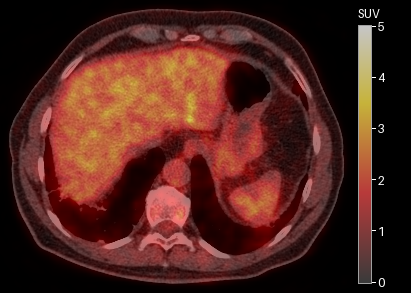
FDG PET/CT, transverse slice; PET fused with CT.
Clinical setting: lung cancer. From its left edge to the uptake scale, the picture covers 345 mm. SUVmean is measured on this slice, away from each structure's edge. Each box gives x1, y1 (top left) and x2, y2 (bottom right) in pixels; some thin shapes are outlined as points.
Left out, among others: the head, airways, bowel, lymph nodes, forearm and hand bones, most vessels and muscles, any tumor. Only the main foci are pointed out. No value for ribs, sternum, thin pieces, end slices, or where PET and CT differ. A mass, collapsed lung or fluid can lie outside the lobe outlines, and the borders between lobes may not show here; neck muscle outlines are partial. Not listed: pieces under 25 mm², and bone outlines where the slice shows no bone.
Level of the lung bases and upper abdomen.
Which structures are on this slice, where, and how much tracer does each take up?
Structures:
- Liver: x1=51 y1=49 x2=231 y2=195; SUVmean 2.4
- Left lower lobe: outline 195,156 204,159 216,201 224,214 251,229 270,226 276,221 291,205 300,182 305,178 293,215 276,234 250,251 237,254 215,248 203,237 192,212 192,159; SUVmean 0.6
- Right lower lobe: x1=45 y1=139 x2=164 y2=241; SUVmean 0.6
- Left upper lobe: x1=292 y1=82 x2=305 y2=100
- Spleen: x1=229 y1=170 x2=281 y2=223; SUVmean 2.0
- Stomach: x1=211 y1=59 x2=271 y2=175; SUVmean 1.0
- Aorta: x1=163 y1=159 x2=190 y2=186; SUVmean 1.6
- Inferior vena cava: x1=140 y1=130 x2=161 y2=148; SUVmean 1.5
- Left deep back muscles: x1=171 y1=247 x2=224 y2=269; SUVmean 1.0
- Right deep back muscles: x1=111 y1=246 x2=161 y2=265; SUVmean 1.0
- Vertebra: x1=148 y1=187 x2=188 y2=228 and x1=138 y1=233 x2=194 y2=251; SUVmean 1.6
- Right ribs: x1=61 y1=58 x2=80 y2=78 and x1=41 y1=109 x2=50 y2=132 and x1=38 y1=158 x2=44 y2=181 and x1=48 y1=212 x2=70 y2=237 and x1=105 y1=236 x2=130 y2=248
- Left ribs: x1=288 y1=67 x2=310 y2=97 and x1=314 y1=129 x2=319 y2=154 and x1=303 y1=179 x2=310 y2=201 and x1=268 y1=226 x2=290 y2=246 and x1=199 y1=239 x2=227 y2=257